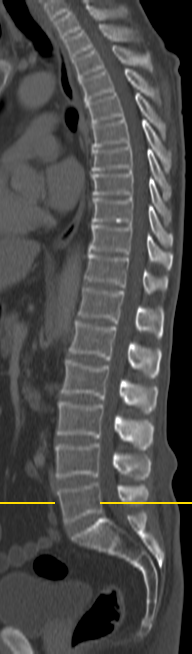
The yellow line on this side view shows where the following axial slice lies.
The line crosses the L5 vertebral body.
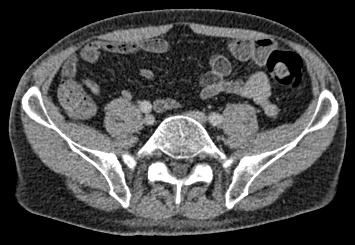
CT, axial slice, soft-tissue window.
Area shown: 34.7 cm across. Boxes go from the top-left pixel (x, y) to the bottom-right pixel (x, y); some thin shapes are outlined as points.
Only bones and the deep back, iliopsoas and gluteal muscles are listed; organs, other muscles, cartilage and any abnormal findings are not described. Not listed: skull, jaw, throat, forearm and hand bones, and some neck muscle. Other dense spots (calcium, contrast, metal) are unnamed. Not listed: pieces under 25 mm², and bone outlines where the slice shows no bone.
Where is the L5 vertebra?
At (138, 116) to (223, 158) and (153, 165) to (182, 202) and (186, 166) to (208, 184).
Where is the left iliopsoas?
At (221, 97) to (315, 153).
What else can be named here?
Left ilium: outline (323, 90) (328, 90) (337, 102) (334, 115) (325, 125) (304, 135) (291, 149) (266, 165) (251, 180) (246, 195) (227, 207) (226, 193) (241, 159) (277, 150) (299, 136) (312, 119)
Left gluteus medius: outline (332, 120) (334, 133) (331, 141) (309, 167) (272, 186) (253, 189) (253, 183) (261, 174)
Right gluteus medius: outline (24, 117) (45, 128) (67, 150) (102, 174) (105, 189) (87, 186) (42, 161) (24, 132)
Right iliopsoas: (49, 99) to (140, 150)
Sacrum: (123, 154) to (135, 169) and (223, 159) to (232, 167)
Left deep back muscles: (186, 187) to (222, 218)
Right ilium: outline (32, 86) (37, 86) (40, 91) (49, 118) (70, 139) (90, 150) (114, 154) (129, 190) (128, 206) (124, 207) (110, 193) (109, 182) (94, 164) (75, 152) (55, 130) (26, 112) (22, 107) (22, 97)
Right deep back muscles: (133, 179) to (172, 218)
Right gluteus maximus: (67, 183) to (111, 209)
Left gluteus maximus: (247, 183) to (289, 207)